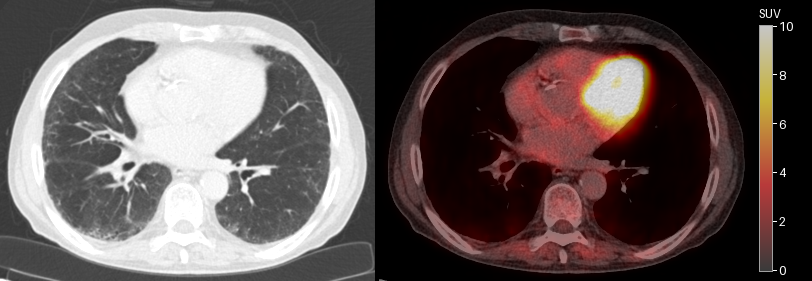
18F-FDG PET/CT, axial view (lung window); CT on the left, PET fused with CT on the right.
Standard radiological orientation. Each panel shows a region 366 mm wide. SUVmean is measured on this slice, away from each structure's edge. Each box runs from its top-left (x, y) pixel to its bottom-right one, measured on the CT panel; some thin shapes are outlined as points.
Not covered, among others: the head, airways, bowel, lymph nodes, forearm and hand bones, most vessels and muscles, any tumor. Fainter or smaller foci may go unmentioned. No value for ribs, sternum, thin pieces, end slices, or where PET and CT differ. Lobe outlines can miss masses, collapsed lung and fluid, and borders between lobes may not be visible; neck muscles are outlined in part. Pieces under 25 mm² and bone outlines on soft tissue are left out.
The slice passes through the chest.
Structures:
Left lower lobe: (215, 141) to (330, 243); SUVmean 0.4
Right lower lobe: (44, 159) to (171, 242); SUVmean 0.6
Right middle lobe: (41, 38) to (157, 163); SUVmean 0.4
Left upper lobe: (223, 46) to (330, 154); SUVmean 0.4
Myocardium: (203, 59) to (270, 129); above SUV 10, the top of the scale
Left atrium: (147, 119) to (220, 163); SUVmean 2.0
Right atrium: (124, 69) to (159, 122); SUVmean 2.2
Left ventricle: (227, 72) to (256, 111) and (201, 96) to (206, 111); above SUV 10, the top of the scale
Right ventricle: (160, 47) to (237, 88); SUVmean 2.6
Aorta: (158, 87) to (191, 115) and (200, 172) to (226, 200); SUVmean 1.5
Left deep back muscles: (191, 246) to (234, 262); SUVmean 1.7
Right deep back muscles: (137, 244) to (177, 262); SUVmean 1.7
Sternum: (180, 27) to (212, 40)
Vertebrae (parts of two levels): (164, 184) to (202, 226) and (151, 230) to (214, 251) and (181, 249) to (186, 262); SUVmean 1.9
Right ribs: outline (63, 64) (66, 66) (65, 72) (54, 87) (48, 102) (41, 109) (41, 96) (46, 84) (50, 76) and (32, 146) to (43, 185) and outline (49, 210) (87, 244) (102, 252) (86, 251) (75, 245) (55, 225) (50, 218)
Left ribs: (328, 103) to (339, 146) and (323, 169) to (339, 209) and outline (312, 224) (307, 235) (283, 254) (276, 257) (255, 255) (287, 241)